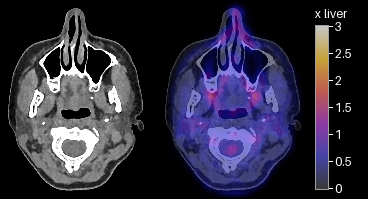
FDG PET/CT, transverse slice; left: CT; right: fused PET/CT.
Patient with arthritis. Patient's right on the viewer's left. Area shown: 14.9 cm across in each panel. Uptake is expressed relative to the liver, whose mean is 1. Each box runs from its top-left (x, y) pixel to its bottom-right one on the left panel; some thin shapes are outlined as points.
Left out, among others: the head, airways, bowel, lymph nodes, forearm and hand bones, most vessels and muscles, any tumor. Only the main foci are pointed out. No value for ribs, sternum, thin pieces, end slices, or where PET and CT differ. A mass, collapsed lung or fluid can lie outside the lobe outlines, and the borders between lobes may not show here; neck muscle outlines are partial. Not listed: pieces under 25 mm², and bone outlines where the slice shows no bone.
Level of the upper cervical spine.
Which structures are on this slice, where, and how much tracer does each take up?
[{"structure": "cervical vertebra", "location": "(51, 126) to (97, 171)", "uptake": "mean uptake 0.7 times the liver's"}]